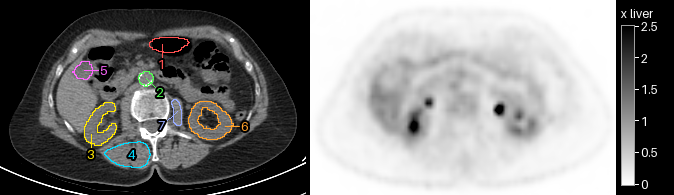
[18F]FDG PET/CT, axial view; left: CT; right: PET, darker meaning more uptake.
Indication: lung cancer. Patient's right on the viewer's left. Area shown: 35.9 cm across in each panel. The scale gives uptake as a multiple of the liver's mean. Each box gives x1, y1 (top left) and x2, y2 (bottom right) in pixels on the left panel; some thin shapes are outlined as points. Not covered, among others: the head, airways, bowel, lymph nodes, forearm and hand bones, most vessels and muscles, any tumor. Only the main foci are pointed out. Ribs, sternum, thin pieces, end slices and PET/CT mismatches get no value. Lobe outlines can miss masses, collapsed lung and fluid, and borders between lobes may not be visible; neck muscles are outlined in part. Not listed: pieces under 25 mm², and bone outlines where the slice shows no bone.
Abdominal level.
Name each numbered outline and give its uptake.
1: stomach with its contents
2: aorta
3: right kidney, about 1.0 x liver
4: right paraspinal muscles, about 0.3 x liver
5: gallbladder, about 0.7 x liver
6: left kidney, about 1.0 x liver
7: left psoas muscle
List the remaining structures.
Liver: x1=56 y1=61 x2=97 y2=131 and x1=97 y1=39 x2=119 y2=45; here 1.0 times the whole liver's mean
Pancreas: x1=117 y1=70 x2=132 y2=82
IVC: x1=126 y1=85 x2=133 y2=91
Left paraspinal muscles: x1=160 y1=138 x2=203 y2=167; about 0.3 x liver
Right psoas muscle: x1=120 y1=101 x2=130 y2=129
Vertebra: x1=131 y1=90 x2=168 y2=121 and outline 165,123 171,130 188,137 175,133 165,133 158,137 155,142 157,159 153,160 152,143 148,138 142,137 140,130 144,129 153,134; about 0.8 x liver
Right rib: x1=49 y1=95 x2=52 y2=106
Left rib: x1=255 y1=87 x2=259 y2=93
Increased uptake in or close to the left kidney lies at x1=185 y1=105 x2=193 y2=114; peak above the display maximum of 2.5 x liver. On PET there is increased uptake at x1=99 y1=118 x2=107 y2=132 and x1=116 y1=101 x2=120 y2=104, in or next to the right kidney (highest among them: peak above the display maximum of 2.5 x liver).